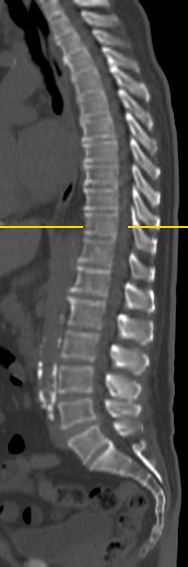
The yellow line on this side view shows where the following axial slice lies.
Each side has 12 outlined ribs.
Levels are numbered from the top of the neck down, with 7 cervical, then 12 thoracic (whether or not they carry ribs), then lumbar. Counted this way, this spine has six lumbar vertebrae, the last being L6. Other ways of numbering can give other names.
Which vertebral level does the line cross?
The slice is at T11.
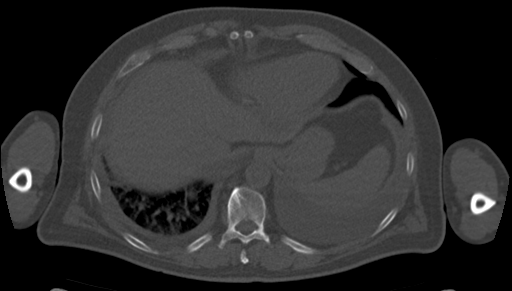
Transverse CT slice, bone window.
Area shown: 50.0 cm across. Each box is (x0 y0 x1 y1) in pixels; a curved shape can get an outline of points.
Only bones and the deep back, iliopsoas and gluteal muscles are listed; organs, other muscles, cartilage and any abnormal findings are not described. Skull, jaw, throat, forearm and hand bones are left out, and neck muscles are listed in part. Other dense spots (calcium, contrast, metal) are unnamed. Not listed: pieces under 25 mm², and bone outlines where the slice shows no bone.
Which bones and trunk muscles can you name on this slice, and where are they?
| Structure | Location |
|---|---|
| part of T10 | (241 251 247 263) |
| T11 vertebra | (220 187 268 246) |
| left 8th rib | (397 99 405 118) |
| left 9th rib | (408 153 413 173) |
| left 10th rib | (372 208 397 235) |
| left 11th rib | (282 236 317 254) |
| right 7th rib | (120 56 137 75) |
| right 8th rib | (91 113 102 137) |
| right 9th rib | (91 170 99 198) |
| right 10th rib | (123 233 156 254) |
| right 11th rib | (186 234 211 252) |
| left humerus | (470 191 495 215) |
| right humerus | (9 166 32 193) |
| left deep back muscles | (249 242 300 267) |
| right deep back muscles | (192 242 239 263) |